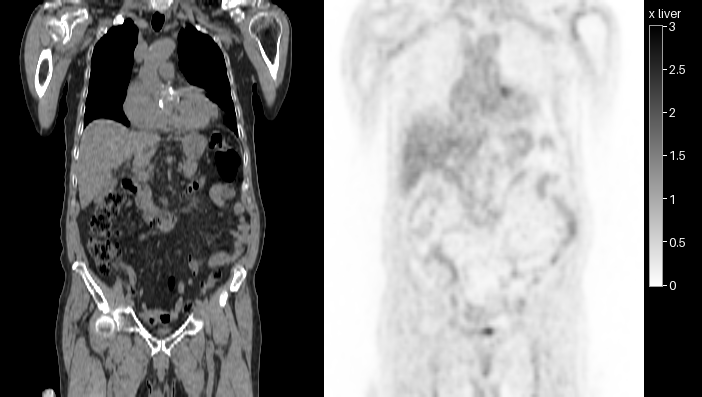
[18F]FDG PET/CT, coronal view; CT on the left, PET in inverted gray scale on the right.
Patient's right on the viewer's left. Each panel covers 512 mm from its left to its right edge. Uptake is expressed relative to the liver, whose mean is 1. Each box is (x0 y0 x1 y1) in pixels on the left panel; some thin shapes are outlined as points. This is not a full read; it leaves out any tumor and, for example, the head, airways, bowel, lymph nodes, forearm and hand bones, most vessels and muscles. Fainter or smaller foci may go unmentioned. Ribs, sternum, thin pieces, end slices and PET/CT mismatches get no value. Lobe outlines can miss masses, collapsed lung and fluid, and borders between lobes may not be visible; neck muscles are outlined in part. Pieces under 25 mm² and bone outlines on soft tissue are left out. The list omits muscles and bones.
The plane lies in the middle of the trunk.
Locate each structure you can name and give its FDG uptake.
Urinary bladder: (157 328 170 337). The gallbladder is at (94 178 117 202). The liver is at (78 119 160 208), mean uptake on this slice 1.0 times the whole liver's mean. The right middle lobe is at (84 81 129 124), mean uptake 0.3 times the liver's. The left upper lobe is at (178 28 237 133), mean uptake 0.2 times the liver's. Right upper lobe, (89 19 137 87), mean uptake 0.2 times the liver's. Pancreas (135 178 152 212) and (183 159 197 177): mean uptake 0.6 times the liver's. Stomach, (182 134 207 158), mean uptake 0.7 times the liver's. The myocardium is at outline 182,84 190,84 191,88 199,88 214,103 217,115 211,124 207,124 206,127 199,127 198,130 182,130 181,127 174,127 173,124 170,124 165,115 165,109 170,109 175,118 179,122 184,122 185,125 200,125 201,122 206,121 211,112 207,103 197,93 176,93 176,88 181,88, mean uptake 0.7 times the liver's. Right atrium (123 84 163 130): mean uptake 0.8 times the liver's. Left ventricle (165 91 210 124): mean uptake 0.8 times the liver's. Right ventricle: (160 116 170 130). Aorta, (139 41 174 93), mean uptake 0.8 times the liver's. Left external iliac or femoral artery: (196 300 200 305). The right external iliac artery is at (126 294 129 299). The left external iliac or femoral vein is at (193 303 200 318). The right external iliac or femoral vein is at (127 300 132 305). The portal and splenic vein is at (133 169 148 180) and (178 163 182 171) and (126 156 131 158). The pulmonary artery is at (159 63 173 80), mean uptake 0.8 times the liver's.